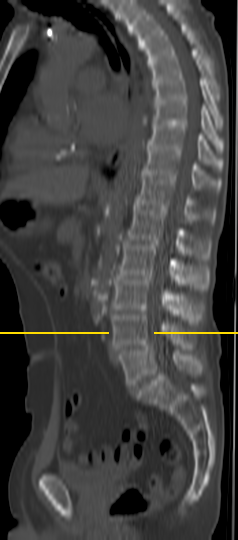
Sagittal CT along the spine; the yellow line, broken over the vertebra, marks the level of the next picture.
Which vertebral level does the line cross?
The slice is at L4.
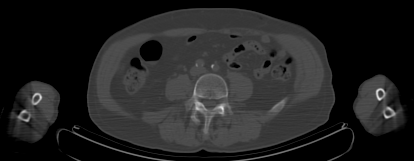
Axial CT, bone window.
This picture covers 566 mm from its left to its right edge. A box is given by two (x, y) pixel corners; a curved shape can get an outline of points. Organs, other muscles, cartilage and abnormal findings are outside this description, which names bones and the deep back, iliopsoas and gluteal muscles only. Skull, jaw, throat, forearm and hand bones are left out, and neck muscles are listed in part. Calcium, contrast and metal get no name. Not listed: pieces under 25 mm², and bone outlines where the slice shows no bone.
The L4 vertebra is at (185, 74)-(229, 133). Part of L5 at (223, 106)-(231, 115) and (191, 111)-(194, 118). Left ilium: (270, 99)-(285, 112). The left deep back muscles are at (212, 114)-(259, 144). Right deep back muscles at (160, 112)-(202, 145). Left psoas: (228, 73)-(251, 101). Right psoas: (167, 75)-(191, 99).